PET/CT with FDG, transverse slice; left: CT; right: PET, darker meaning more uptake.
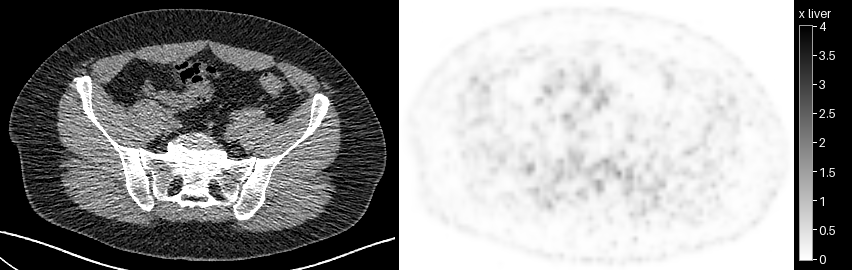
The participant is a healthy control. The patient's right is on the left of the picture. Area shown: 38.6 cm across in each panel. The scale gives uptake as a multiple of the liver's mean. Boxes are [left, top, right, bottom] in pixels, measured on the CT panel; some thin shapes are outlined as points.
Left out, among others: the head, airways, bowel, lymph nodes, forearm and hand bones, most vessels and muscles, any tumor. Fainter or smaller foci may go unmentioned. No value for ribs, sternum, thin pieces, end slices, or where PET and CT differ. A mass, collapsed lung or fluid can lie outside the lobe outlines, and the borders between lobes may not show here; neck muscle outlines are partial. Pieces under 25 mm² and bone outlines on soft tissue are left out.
The slice passes through the pelvis.
[{"structure": "right iliac artery", "location": "[165, 110, 173, 118]"}, {"structure": "left iliac vein", "location": "[223, 126, 236, 141]"}, {"structure": "right iliac vein", "location": "[163, 117, 176, 133]"}, {"structure": "left deep back muscles", "location": "[200, 208, 228, 221]"}, {"structure": "right deep back muscles", "location": "[158, 200, 188, 219]", "uptake": "mean uptake 0.1 times the liver's"}, {"structure": "left gluteus maximus", "location": "[254, 177, 330, 227]", "uptake": "mean uptake 0.2 times the liver's"}, {"structure": "right gluteus maximus", "location": "[63, 159, 137, 221]", "uptake": "mean uptake 0.2 times the liver's"}, {"structure": "left gluteus medius", "location": "[271, 113, 338, 190]", "uptake": "mean uptake 0.3 times the liver's"}, {"structure": "right gluteus medius", "location": "[57, 102, 122, 178]", "uptake": "mean uptake 0.3 times the liver's"}, {"structure": "left iliopsoas", "location": "[232, 100, 310, 153]", "uptake": "mean uptake 0.2 times the liver's"}, {"structure": "right iliopsoas", "location": "[94, 90, 164, 145]", "uptake": "mean uptake 0.2 times the liver's"}, {"structure": "left ilium", "location": "outline 315,94 327,97 325,118 276,163 265,186 264,201 256,212 248,218 238,219 234,205 243,185 254,172 255,162 282,153 305,132", "uptake": "mean uptake 0.5 times the liver's"}, {"structure": "right ilium", "location": "outline 85,76 90,77 91,107 99,121 121,145 142,150 139,162 153,199 150,210 142,209 129,195 120,154 83,109 74,80", "uptake": "mean uptake 0.5 times the liver's"}, {"structure": "sacrum", "location": "[140, 143, 254, 206]", "uptake": "mean uptake 0.6 times the liver's"}]